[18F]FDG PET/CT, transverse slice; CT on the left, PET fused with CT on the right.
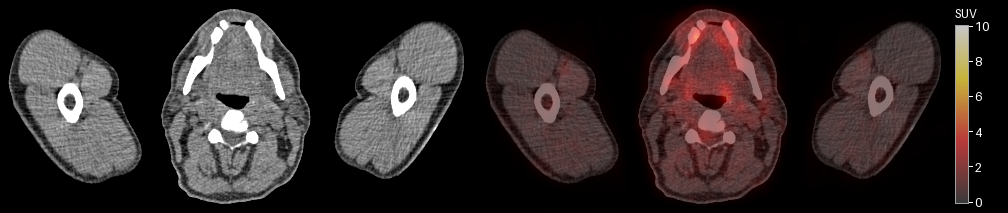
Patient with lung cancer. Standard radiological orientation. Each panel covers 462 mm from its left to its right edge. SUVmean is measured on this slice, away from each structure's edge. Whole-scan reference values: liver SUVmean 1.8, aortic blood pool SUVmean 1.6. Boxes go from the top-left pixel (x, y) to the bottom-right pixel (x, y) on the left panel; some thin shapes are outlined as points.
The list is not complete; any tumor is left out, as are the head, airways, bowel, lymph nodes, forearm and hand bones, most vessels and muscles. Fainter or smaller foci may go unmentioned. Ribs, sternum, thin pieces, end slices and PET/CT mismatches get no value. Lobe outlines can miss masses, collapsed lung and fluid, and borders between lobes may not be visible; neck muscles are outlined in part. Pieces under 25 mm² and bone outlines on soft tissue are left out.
Level of the upper cervical spine.
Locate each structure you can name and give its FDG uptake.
Outlined structures:
- Left humerus: (391, 76) to (415, 116); SUVmean 0.8
- Right humerus: (58, 86) to (82, 123); SUVmean 0.9
- Cervical vertebrae (parts of two levels): (225, 110) to (243, 124) and (222, 121) to (230, 128) and (235, 121) to (246, 129) and (208, 130) to (220, 141) and (247, 132) to (257, 143) and (216, 136) to (223, 141)
A focus of increased uptake lies at the level of the upper neck, over 4 cm in front of the spine, at (209, 23) to (229, 54); peak SUV 4.6 in this picture. Focal uptake at the level of the upper neck, left of the midline, in front of the spine, at (242, 82) to (254, 102): peak SUV 4.2 in this picture. Focal uptake at the level of the upper neck, over 4 cm in front of the spine, at (237, 20) to (263, 51): peak SUV 3.8 in this picture. A focus of increased uptake lies at the level of the upper neck, right of the midline, in front of the spine, at (207, 82) to (216, 99); peak SUV 3.1 in this picture. There is a focus of increased uptake at the level of the upper neck, over 4 cm in front of the spine (peak SUV 2.8 in this picture), at (254, 60) to (260, 69). A focus of increased uptake lies at the level of the upper neck, near the midline, next to the spine, at (225, 132) to (231, 137); peak SUV 2.7 in this picture.